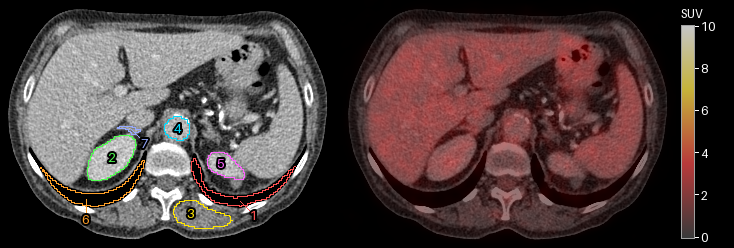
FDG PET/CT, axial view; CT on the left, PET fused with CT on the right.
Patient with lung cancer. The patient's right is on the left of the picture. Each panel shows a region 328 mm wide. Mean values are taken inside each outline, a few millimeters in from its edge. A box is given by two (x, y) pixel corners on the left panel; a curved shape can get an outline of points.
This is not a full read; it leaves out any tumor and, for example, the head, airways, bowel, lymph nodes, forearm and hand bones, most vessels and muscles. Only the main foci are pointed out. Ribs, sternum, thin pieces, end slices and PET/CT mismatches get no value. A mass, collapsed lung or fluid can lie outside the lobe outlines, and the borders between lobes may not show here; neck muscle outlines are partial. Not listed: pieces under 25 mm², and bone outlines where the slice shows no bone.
Lower chest and upper abdomen.
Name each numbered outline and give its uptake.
1: left lower lobe
2: right kidney, SUVmean 1.9
3: left deep back muscles, SUVmean 0.7
4: aorta, SUVmean 1.5
5: left kidney, SUVmean 1.6
6: right lower lobe
7: right adrenal gland
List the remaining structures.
Left adrenal gland: (202, 118)-(218, 140)
Liver: (28, 30)-(243, 183); SUVmean 2.0
Spleen: (234, 64)-(303, 177); SUVmean 2.0
Stomach: (216, 41)-(261, 117); SUVmean 2.2
Inferior vena cava: (127, 109)-(153, 128); SUVmean 1.6
Portal and splenic vein: (113, 84)-(126, 97) and (247, 115)-(257, 122) and (254, 126)-(258, 131)
Right deep back muscles: (104, 198)-(160, 225); SUVmean 0.8
Vertebrae (parts of two levels): (151, 143)-(185, 154) and (158, 171)-(177, 176) and (151, 189)-(181, 219)
Right ribs: (24, 76)-(33, 100) and (28, 152)-(41, 175) and (122, 190)-(135, 200) and (74, 206)-(93, 212)
Left ribs: (305, 81)-(312, 103) and (294, 152)-(307, 174) and (199, 195)-(213, 205) and (244, 201)-(266, 212)